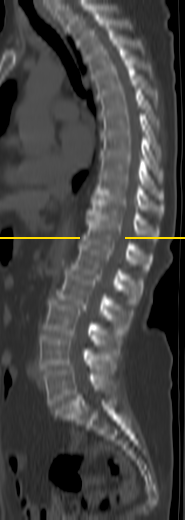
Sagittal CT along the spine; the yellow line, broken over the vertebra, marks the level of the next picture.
The slice is at T12.
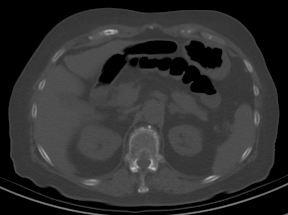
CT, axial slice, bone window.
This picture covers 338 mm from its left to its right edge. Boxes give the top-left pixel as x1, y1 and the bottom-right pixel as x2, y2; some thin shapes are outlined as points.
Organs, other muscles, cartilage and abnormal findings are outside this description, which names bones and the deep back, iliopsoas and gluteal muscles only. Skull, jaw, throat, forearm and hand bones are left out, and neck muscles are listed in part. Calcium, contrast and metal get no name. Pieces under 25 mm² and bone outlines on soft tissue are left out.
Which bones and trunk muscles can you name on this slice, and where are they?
Part of T11: x1=138 y1=178 x2=147 y2=192. The T12 vertebra is at x1=127 y1=130 x2=158 y2=170. Left rib 7: x1=244 y1=60 x2=251 y2=72. Left rib 8 at x1=254 y1=86 x2=258 y2=95. Left rib 9: x1=255 y1=112 x2=259 y2=125. Left rib 10 at x1=241 y1=147 x2=251 y2=160. Left rib 11: x1=202 y1=175 x2=219 y2=182. The right rib 7 is at x1=52 y1=50 x2=63 y2=62. Right rib 8: x1=39 y1=79 x2=44 y2=90. Right rib 9 at x1=32 y1=104 x2=35 y2=117. Right rib 10: x1=38 y1=145 x2=52 y2=164. The right rib 11 is at x1=82 y1=179 x2=99 y2=185. Left paraspinal muscles: x1=148 y1=171 x2=192 y2=191. The right paraspinal muscles are at x1=102 y1=172 x2=137 y2=194.